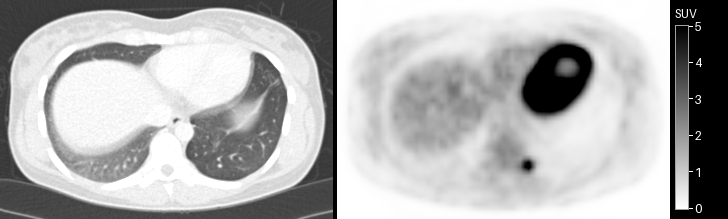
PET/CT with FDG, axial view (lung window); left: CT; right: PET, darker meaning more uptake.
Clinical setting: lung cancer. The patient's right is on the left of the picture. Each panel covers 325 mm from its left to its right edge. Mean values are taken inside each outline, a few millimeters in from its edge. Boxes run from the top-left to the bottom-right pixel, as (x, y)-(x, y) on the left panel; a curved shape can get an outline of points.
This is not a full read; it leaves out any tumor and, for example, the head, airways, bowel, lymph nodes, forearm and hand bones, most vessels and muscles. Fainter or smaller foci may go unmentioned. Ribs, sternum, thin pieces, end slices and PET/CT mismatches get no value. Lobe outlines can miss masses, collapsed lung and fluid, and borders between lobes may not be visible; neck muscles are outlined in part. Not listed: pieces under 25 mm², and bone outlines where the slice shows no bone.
Lower chest and upper abdomen.
| Structure | Location | Uptake |
|---|---|---|
| liver | (55, 61)-(157, 147) | SUVmean about 1.9 |
| left lower lobe | (186, 58)-(286, 180) | SUVmean about 0.5 |
| right lower lobe | outline (53, 74) (61, 76) (52, 91) (52, 123) (60, 139) (75, 151) (100, 154) (122, 145) (138, 129) (158, 128) (149, 143) (145, 160) (134, 173) (109, 182) (92, 180) (79, 176) (59, 159) (47, 133) (44, 113) (44, 95) | SUVmean about 0.7 |
| right middle lobe | (55, 43)-(160, 73) | SUVmean about 0.6 |
| left upper lobe | (252, 52)-(266, 59) and (278, 74)-(283, 85) | - |
| myocardium | outline (226, 44) (237, 44) (248, 52) (251, 58) (248, 79) (242, 90) (226, 102) (211, 108) (195, 107) (184, 96) (184, 84) (210, 52) | over SUV 5, where the scale ends |
| left ventricle | (203, 51)-(245, 96) | SUVmean about 4.9 |
| right ventricle | (152, 41)-(225, 90) | SUVmean about 1.9 |
| aorta | (175, 123)-(192, 140) | SUVmean about 1.2 |
| inferior vena cava | (143, 103)-(171, 125) | SUVmean about 1.2 |
| left deep back muscles | (173, 181)-(214, 200) | SUVmean about 1.0 |
| right deep back muscles | (127, 183)-(166, 200) | SUVmean about 0.9 |
| sternum | (157, 35)-(174, 43) | - |
| vertebrae (parts of two levels) | (139, 134)-(194, 185) and (166, 183)-(172, 193) | SUVmean about 2.1 |
| right ribs | (55, 48)-(74, 63) and (39, 78)-(46, 97) and (39, 112)-(45, 134) and (49, 151)-(72, 179) and outline (149, 162) (151, 168) (134, 184) (117, 188) (106, 187) (110, 183) (135, 175) | - |
| left ribs | (266, 52)-(283, 71) and (287, 88)-(294, 102) and (283, 115)-(289, 134) and (263, 149)-(279, 173) and outline (184, 160) (195, 173) (202, 177) (224, 183) (237, 183) (238, 185) (223, 188) (198, 182) (191, 173) (183, 168) | - |
There is a focus of increased uptake in the chest, left of the midline, next to the left lower lobe and a left rib (peak over SUV 5, where the scale ends), at (185, 159)-(197, 170).